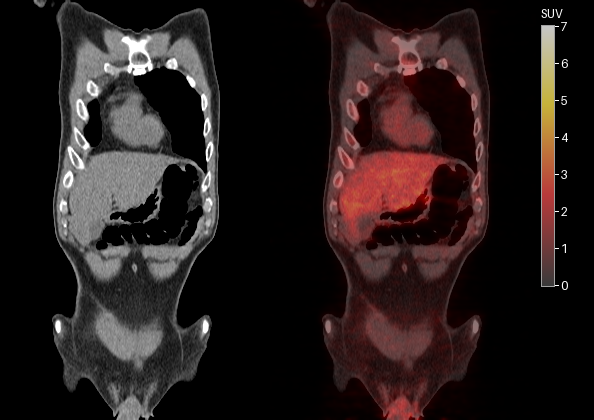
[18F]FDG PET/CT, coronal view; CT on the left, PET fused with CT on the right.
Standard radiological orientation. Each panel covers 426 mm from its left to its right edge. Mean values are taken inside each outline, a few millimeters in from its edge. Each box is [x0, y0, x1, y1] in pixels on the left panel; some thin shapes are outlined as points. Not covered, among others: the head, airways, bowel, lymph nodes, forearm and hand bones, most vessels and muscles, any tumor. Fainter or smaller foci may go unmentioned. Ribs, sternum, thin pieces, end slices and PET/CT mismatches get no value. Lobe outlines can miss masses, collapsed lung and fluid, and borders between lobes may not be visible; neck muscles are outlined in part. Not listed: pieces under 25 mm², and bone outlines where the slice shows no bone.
The plane lies in the front part of the trunk.
| Structure | Location | Uptake |
|---|---|---|
| gallbladder | [90, 221, 103, 239] | SUVmean 1.0, below the liver |
| liver | [69, 152, 173, 245] | SUVmean 2.3 |
| left lower lobe | [182, 150, 205, 168] | - |
| right middle lobe | [86, 101, 100, 145] | - |
| left upper lobe | [137, 69, 203, 153] | SUVmean 0.3, well below the liver |
| stomach | [106, 184, 161, 224] | SUVmean 1.1, below the liver |
| myocardium | [141, 114, 164, 143] | - |
| left ventricle | [147, 122, 159, 141] | SUVmean 1.5, below the liver |
| right ventricle | [112, 96, 148, 143] | SUVmean 1.4, below the liver |
| left ilium | [203, 321, 207, 331] | - |
| right ilium | [56, 321, 58, 331] | - |
| sternum | [123, 37, 150, 74] | - |
| right ribs | [88, 82, 98, 95] and [77, 101, 87, 119] and [74, 129, 87, 147] and [68, 146, 83, 168] and [63, 172, 72, 186] and [59, 201, 65, 209] | - |
| left ribs | [168, 60, 176, 68] and [186, 77, 194, 87] and [201, 96, 206, 110] and [203, 118, 209, 136] and [205, 142, 211, 160] and [201, 172, 209, 190] and [206, 199, 211, 203] | - |